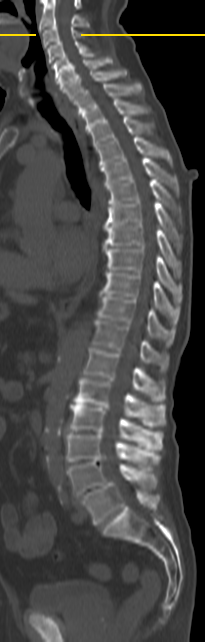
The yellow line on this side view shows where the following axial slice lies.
The line runs through the body of C3.
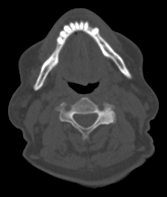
CT, axial slice, bone window.
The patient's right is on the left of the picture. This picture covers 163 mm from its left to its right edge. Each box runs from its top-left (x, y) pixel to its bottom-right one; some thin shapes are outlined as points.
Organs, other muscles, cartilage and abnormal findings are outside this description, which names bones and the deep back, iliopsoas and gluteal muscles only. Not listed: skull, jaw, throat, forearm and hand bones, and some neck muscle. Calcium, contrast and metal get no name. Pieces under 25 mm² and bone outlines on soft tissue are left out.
C3 vertebra: (56, 97) to (114, 139).